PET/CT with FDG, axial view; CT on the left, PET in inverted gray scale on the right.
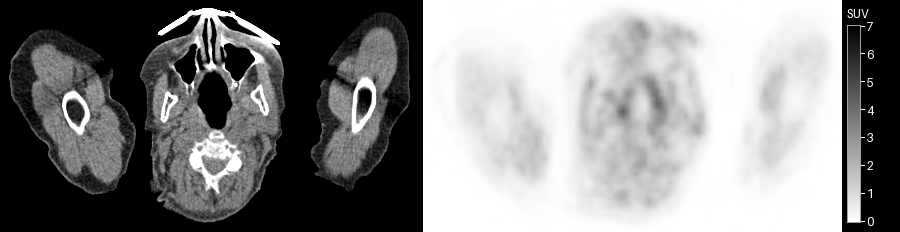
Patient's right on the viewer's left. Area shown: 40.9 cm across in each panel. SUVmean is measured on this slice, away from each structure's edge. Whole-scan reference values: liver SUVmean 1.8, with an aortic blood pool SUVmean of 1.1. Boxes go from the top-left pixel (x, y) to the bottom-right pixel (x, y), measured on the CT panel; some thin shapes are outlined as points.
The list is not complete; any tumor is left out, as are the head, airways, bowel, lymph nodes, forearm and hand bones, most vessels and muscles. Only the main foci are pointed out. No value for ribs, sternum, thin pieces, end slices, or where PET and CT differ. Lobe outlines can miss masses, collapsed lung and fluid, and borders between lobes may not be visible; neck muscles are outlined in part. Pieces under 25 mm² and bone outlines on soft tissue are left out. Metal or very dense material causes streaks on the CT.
Level of the middle cervical spine.
The left humerus is at (351, 76) to (375, 134), mean SUV 0.6. Right humerus (63, 91) to (89, 135): mean SUV 0.5. Cervical vertebrae (parts of three levels) (209, 130) to (222, 138) and (192, 139) to (240, 165) and outline (191, 155) (200, 159) (200, 163) (209, 175) (222, 172) (229, 161) (236, 161) (239, 168) (233, 171) (225, 169) (227, 174) (217, 179) (217, 192) (213, 188) (206, 189) (205, 175) (201, 172) (200, 166) (195, 168) (191, 165) (189, 160): mean SUV 2.0.
There is a focus of increased uptake at the level of the middle of the neck, right of the midline, in front of the spine (SUV up to 4.3 here), at (193, 89) to (209, 122). There is a focus of increased uptake at the level of the middle of the neck, left of the midline, in front of the spine (SUV up to 4.1 here), at (220, 77) to (244, 133). Focal uptake at the level of the middle of the neck, over 4 cm in front of the spine, near the midline, at (213, 23) to (223, 38): SUV up to 2.9 here.